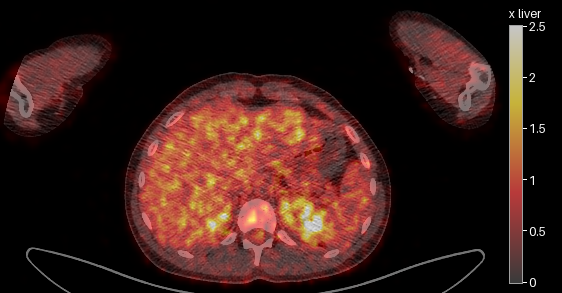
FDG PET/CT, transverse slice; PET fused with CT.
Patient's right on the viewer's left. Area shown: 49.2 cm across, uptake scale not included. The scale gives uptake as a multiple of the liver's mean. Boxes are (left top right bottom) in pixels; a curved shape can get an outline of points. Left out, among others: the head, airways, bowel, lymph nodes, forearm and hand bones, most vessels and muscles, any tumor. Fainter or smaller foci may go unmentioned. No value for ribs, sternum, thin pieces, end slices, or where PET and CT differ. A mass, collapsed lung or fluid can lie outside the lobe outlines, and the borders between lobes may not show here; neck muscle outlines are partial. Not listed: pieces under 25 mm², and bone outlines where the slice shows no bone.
The slice passes through the abdomen.
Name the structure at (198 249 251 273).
Right paraspinal muscles, about 0.3 x liver.
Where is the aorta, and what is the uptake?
At (253 179 272 196); about 0.7 x liver.
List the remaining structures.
Liver: (144 99 337 250); here 1.1 times the whole liver's mean outside the foci
IVC: (230 182 246 193)
Stomach with its contents: (282 134 344 191); about 0.6 x liver
Vertebra: (238 200 276 231) and (243 240 271 265); about 1.0 x liver
Left kidney: (279 197 320 241)
Left paraspinal muscles: (263 249 322 273); about 0.3 x liver
Right adrenal: (232 197 237 210)
Right ribs: (166 112 182 126) and (147 141 157 154) and (138 172 143 186) and (141 212 150 228) and (221 233 236 244) and (178 250 191 257)
Right humerus: (11 77 33 117); about 0.2 x liver
Left ribs: (346 126 357 142) and (360 153 368 166) and (371 178 374 192) and (361 217 370 232) and (277 231 294 245) and (324 249 337 256)
Spleen: (319 163 369 245); about 0.9 x liver
Left humerus: (458 62 490 110); about 0.2 x liver
Increased uptake in or close to the left kidney lies at (284 203 287 208) and (301 204 322 237); brightest of these: peak above the display maximum of 2.5 x liver.
A focus of increased uptake lies over the liver, at (209 221 216 229); peak above the display maximum of 2.5 x liver. Focal uptake over the liver, at (219 213 227 219): peak above the display maximum of 2.5 x liver.